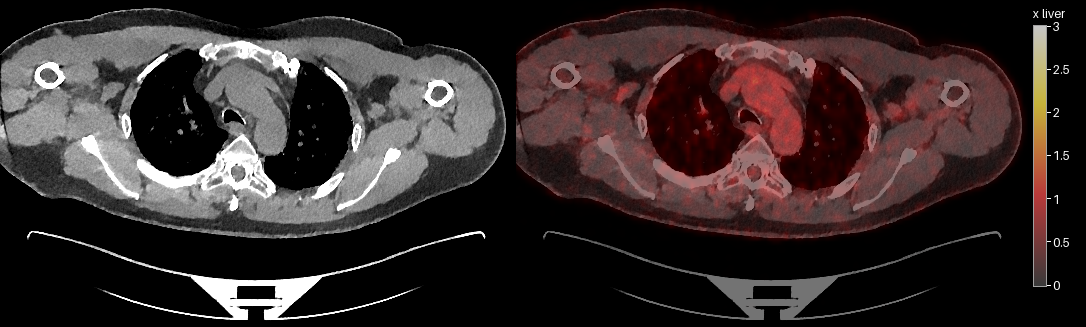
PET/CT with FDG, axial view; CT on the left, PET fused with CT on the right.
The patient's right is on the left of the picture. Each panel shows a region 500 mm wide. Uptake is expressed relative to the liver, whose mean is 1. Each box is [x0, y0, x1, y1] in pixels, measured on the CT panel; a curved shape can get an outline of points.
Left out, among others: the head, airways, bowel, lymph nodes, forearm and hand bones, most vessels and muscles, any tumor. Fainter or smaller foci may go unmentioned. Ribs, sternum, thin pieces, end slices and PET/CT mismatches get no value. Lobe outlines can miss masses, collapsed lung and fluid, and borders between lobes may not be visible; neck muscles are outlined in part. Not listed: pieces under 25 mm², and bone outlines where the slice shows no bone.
The slice passes through the chest.
| Structure | Location | Uptake |
|---|---|---|
| left lower lobe | [265, 160, 337, 190] | - |
| left upper lobe | [267, 62, 353, 176] | mean uptake 0.2 times the liver's |
| right upper lobe | [130, 48, 226, 176] | mean uptake 0.3 times the liver's |
| aorta | [226, 74, 286, 156] | mean uptake 0.8 times the liver's |
| left deep back muscles | [240, 191, 273, 214] | mean uptake 0.4 times the liver's |
| right deep back muscles | [195, 186, 230, 208] | mean uptake 0.4 times the liver's |
| left humerus | [425, 79, 453, 105] | mean uptake 0.3 times the liver's |
| right humerus | [34, 62, 63, 89] | mean uptake 0.3 times the liver's |
| left scapula | outline 390,149 395,149 400,153 397,161 384,169 363,198 339,210 339,205 342,203 354,202 364,195 378,176 | - |
| right scapula | outline 89,136 94,137 100,156 117,181 130,192 137,194 137,198 121,190 109,178 103,165 84,150 83,139 | - |
| sternum | [216, 40, 272, 62] | - |
| vertebrae (parts of two levels) | [222, 136, 255, 156] and [201, 160, 269, 196] and [230, 199, 237, 210] | mean uptake 0.6 times the liver's |
| right ribs | [199, 44, 216, 58] and [138, 54, 166, 80] and [123, 115, 130, 137] and outline 218,155 222,160 218,171 200,183 179,187 150,178 135,160 141,159 158,171 177,178 200,173 210,167 | - |
| left ribs | [273, 52, 299, 76] and [324, 68, 347, 90] and [352, 124, 360, 151] and [255, 163, 274, 191] and [311, 174, 342, 197] | - |